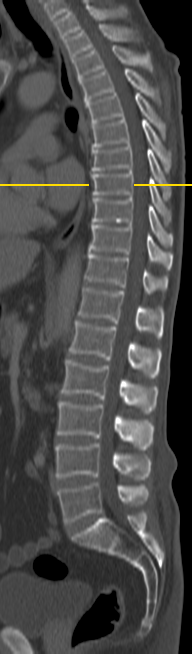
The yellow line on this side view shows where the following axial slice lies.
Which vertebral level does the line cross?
Level: T8.
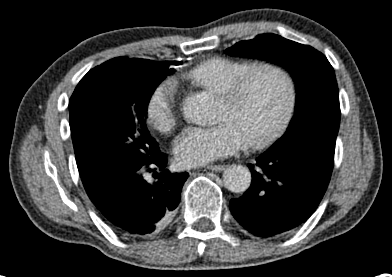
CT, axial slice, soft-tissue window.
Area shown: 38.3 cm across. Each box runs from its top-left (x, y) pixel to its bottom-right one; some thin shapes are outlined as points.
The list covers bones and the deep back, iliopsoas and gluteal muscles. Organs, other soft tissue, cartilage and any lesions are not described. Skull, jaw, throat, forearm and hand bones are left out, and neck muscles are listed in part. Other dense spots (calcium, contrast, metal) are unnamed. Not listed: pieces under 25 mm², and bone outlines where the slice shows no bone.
| Structure | Location |
|---|---|
| part of T7 | (199, 242) to (204, 252) |
| T8 vertebra | (179, 177) to (238, 245) |
| left 4th rib | (281, 28) to (306, 44) |
| left 5th rib | (325, 51) to (338, 68) |
| left 6th rib | (339, 89) to (349, 115) |
| left 7th rib | (334, 139) to (341, 167) |
| left 8th rib | outline (324, 203) (320, 218) (316, 220) (309, 232) (298, 241) (282, 245) (292, 239) |
| right 4th rib | (73, 65) to (90, 82) |
| right 5th rib | (59, 94) to (67, 110) |
| right 6th rib | (60, 120) to (69, 139) |
| right 7th rib | (70, 156) to (78, 184) |
| right 8th rib | (91, 213) to (126, 247) |
| sternum | (180, 36) to (216, 54) |
| right scapula | outline (45, 153) (48, 154) (50, 162) (55, 167) (59, 185) (76, 209) (71, 208) (63, 201) (54, 180) (46, 172) |
| left deep back muscles | (207, 240) to (252, 259) |
| right deep back muscles | (154, 239) to (196, 259) |